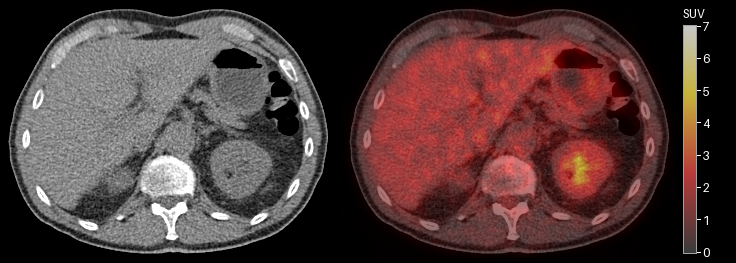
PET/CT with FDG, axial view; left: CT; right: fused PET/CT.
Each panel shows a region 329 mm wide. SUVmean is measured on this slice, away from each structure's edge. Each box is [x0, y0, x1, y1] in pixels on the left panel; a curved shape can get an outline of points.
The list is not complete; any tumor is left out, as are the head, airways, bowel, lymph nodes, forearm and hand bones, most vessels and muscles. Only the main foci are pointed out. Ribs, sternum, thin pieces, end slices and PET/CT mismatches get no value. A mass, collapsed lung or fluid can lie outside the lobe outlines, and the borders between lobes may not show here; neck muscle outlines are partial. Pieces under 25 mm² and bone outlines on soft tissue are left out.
The slice passes through the abdomen.
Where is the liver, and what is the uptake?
At [30, 38, 229, 207]; SUVmean 2.0.
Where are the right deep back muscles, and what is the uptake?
At [104, 212, 165, 241]; SUVmean 0.8.
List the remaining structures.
Pancreas: [190, 90, 243, 127]; SUVmean 1.7, similar to the liver
Left kidney: [210, 139, 272, 198]; SUVmean 2.7, above the liver
Right adrenal gland: [129, 147, 146, 157]
Left deep back muscles: [178, 212, 240, 241]; SUVmean 0.7
Right ribs: [33, 90, 43, 107] and [22, 130, 28, 146] and [36, 185, 48, 203] and [79, 221, 95, 229]
Left adrenal gland: [201, 125, 217, 135]
Left ribs: [283, 64, 295, 80] and [300, 102, 308, 117] and [306, 138, 312, 155] and [287, 179, 299, 197] and [252, 213, 266, 223] and [213, 213, 229, 218]
Inferior vena cava: [132, 130, 154, 147]; SUVmean 2.1, similar to the liver
Stomach: [204, 45, 268, 115]; SUVmean 1.6, below the liver
Aorta: [166, 125, 194, 154]; SUVmean 1.7, similar to the liver
Right kidney: [104, 167, 132, 194]
Vertebrae (parts of two levels): [152, 156, 192, 194] and [178, 201, 186, 211] and [152, 204, 158, 211] and [153, 207, 183, 238]
Increased uptake in or close to the left kidney lies at [233, 156, 245, 182]; peak SUV 5.1 in this picture.